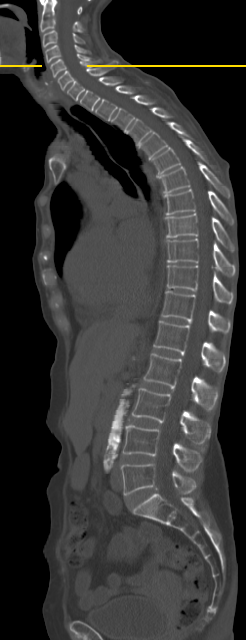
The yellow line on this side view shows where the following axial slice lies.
The line runs through the body of C5.
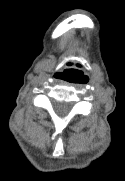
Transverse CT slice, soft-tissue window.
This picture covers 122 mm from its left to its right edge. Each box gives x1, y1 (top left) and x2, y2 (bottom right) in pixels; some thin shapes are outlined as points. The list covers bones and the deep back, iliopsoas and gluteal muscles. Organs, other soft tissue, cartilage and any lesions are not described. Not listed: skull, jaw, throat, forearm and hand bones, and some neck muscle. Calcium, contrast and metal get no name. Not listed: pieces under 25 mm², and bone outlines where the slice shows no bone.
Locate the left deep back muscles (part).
At x1=67 y1=138 x2=83 y2=154.
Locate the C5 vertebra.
At x1=34 y1=83 x2=85 y2=100 and x1=84 y1=95 x2=93 y2=100.
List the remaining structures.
Part of C6: outline 37,95 45,95 51,110 60,121 80,101 88,101 91,105 85,114 75,114 62,130 57,131 49,112 40,102 35,102
Part of C7: x1=54 y1=137 x2=63 y2=156
Right deep back muscles (part): x1=29 y1=128 x2=46 y2=147